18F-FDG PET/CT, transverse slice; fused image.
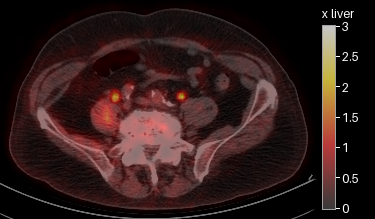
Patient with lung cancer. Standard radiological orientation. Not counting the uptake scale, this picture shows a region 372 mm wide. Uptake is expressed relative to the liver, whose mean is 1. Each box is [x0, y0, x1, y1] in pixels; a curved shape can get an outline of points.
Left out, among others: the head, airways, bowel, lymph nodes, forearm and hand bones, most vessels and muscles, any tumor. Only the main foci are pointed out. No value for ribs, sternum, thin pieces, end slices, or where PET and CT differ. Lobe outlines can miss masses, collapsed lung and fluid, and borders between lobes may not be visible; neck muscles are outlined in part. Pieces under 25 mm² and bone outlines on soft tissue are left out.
Pelvis.
| Structure | Location | Uptake |
|---|---|---|
| left iliac artery | [149, 91, 173, 106] | - |
| right common iliac artery | [122, 84, 133, 98] | - |
| left iliac vein | [136, 97, 163, 106] | - |
| right common iliac vein | [123, 101, 129, 109] | - |
| left deep back muscles | [160, 167, 193, 195] | mean uptake 0.3 times the liver's |
| right deep back muscles | [114, 166, 149, 196] | mean uptake 0.4 times the liver's |
| left gluteus medius | outline 267,110 271,111 272,120 265,136 244,151 214,165 217,152 241,135 | mean uptake 0.3 times the liver's |
| right gluteus medius | outline 47,135 55,137 82,153 90,163 85,164 62,151 48,139 | - |
| left psoas | [181, 98, 214, 127] | mean uptake 0.3 times the liver's |
| left iliacus | [207, 126, 232, 140] and [243, 96, 253, 116] | - |
| right psoas | [92, 102, 118, 133] | mean uptake 1.0 times the liver's |
| right iliacus | [73, 137, 95, 145] | - |
| left ilium | outline 262,80 275,90 273,107 267,107 219,146 209,162 206,174 199,180 193,170 198,149 204,144 228,137 245,122 253,105 257,86 | mean uptake 0.4 times the liver's |
| right ilium | outline 40,108 62,134 79,144 103,152 113,168 107,179 84,153 41,126 37,117 | mean uptake 0.4 times the liver's |
| sacrum | [158, 137, 191, 155] and [110, 141, 139, 159] | - |
| vertebra | [122, 111, 178, 143] and [127, 152, 144, 165] and [161, 152, 172, 161] and [150, 164, 156, 181] | mean uptake 0.6 times the liver's |